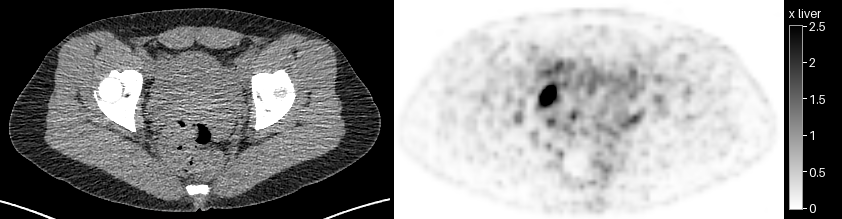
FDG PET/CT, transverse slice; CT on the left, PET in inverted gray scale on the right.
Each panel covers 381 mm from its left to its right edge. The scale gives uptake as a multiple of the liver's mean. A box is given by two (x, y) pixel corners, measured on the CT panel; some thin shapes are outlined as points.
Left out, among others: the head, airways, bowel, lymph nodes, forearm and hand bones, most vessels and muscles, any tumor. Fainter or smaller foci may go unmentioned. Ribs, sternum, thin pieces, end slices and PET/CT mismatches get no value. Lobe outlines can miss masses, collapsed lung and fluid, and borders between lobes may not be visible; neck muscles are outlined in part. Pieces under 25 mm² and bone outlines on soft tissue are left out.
The slice passes through the pelvis.
Anatomy and uptake:
- Left external iliac or femoral artery: (243, 51)-(254, 61)
- Right external iliac or femoral artery: (135, 48)-(145, 56)
- Left external iliac or femoral vein: (238, 60)-(248, 81)
- Right external iliac or femoral vein: (143, 55)-(153, 74)
- Left gluteus maximus: outline (337, 108) (342, 130) (333, 145) (280, 168) (247, 190) (239, 193) (220, 190) (223, 177) (243, 154) (277, 135) (310, 125); about 0.2 x liver
- Right gluteus maximus: outline (54, 106) (72, 120) (110, 132) (141, 149) (174, 180) (176, 193) (173, 198) (162, 198) (135, 187) (116, 174) (55, 147) (48, 136) (49, 115); about 0.2 x liver
- Left gluteus medius: (299, 51)-(338, 124); about 0.3 x liver
- Right gluteus medius: (52, 51)-(82, 119); about 0.2 x liver
- Left gluteus minimus: (289, 77)-(307, 117)
- Right gluteus minimus: (78, 75)-(100, 113)
- Left iliopsoas muscle: (252, 40)-(291, 70); about 0.3 x liver
- Right iliopsoas muscle: (102, 38)-(141, 68); about 0.3 x liver
- Left iliac bone and acetabulum: (252, 69)-(294, 128); about 0.5 x liver
- Right iliac bone and acetabulum: (97, 69)-(142, 131); about 0.6 x liver
- Coccyx or lowest sacrum: (186, 185)-(208, 194)
- Right femur: (96, 76)-(121, 101)
There is increased uptake at (145, 84)-(162, 106) (peak above the display maximum of 2.5 x liver).